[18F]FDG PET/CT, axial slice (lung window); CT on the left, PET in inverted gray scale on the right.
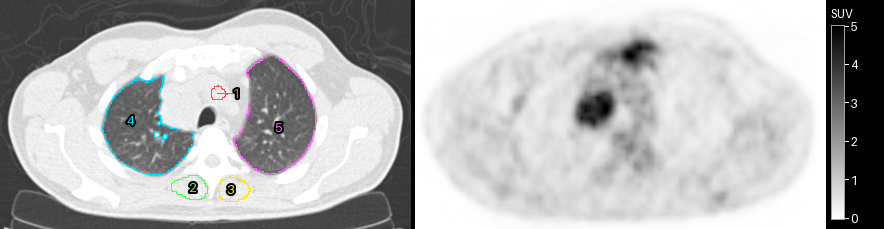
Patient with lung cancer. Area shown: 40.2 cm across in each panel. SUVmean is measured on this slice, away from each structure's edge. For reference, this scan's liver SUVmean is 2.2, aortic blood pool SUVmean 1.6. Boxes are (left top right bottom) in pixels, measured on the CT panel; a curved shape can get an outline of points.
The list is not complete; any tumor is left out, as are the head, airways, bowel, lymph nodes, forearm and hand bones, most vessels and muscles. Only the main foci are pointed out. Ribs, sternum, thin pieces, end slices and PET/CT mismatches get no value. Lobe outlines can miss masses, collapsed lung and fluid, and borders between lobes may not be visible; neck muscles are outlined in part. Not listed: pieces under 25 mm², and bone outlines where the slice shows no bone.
Thoracic level.
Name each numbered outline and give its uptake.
1: aorta
2: right deep back muscles, SUVmean 0.9
3: left deep back muscles, SUVmean 0.8
4: right upper lobe, SUVmean 0.6, well below the liver
5: left upper lobe, SUVmean 0.5, well below the liver
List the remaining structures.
Right clavicle: (175 68 183 78)
Left scapula: outline 356,127 365,127 367,133 350,144 345,161 320,181 317,197 295,201 323,175 341,163 346,155 350,133; SUVmean 1.4
Right scapula: outline 47,124 63,127 63,148 71,163 89,180 113,193 117,197 115,205 103,196 84,199 74,193 82,186 82,179 62,153 59,136 45,129; SUVmean 1.3
Sternum: (174 44 238 69)
Vertebra: outline 206,129 219,129 224,134 227,143 225,158 229,165 239,169 239,173 220,176 211,193 208,182 198,171 183,171 196,164 200,137; SUVmean 1.6
Right ribs: (140 66 151 79) and (99 85 114 108) and (91 128 102 145) and (189 148 196 158) and (100 154 127 178)
Left ribs: (297 66 315 91) and (316 117 325 145) and (229 147 237 158) and (276 165 307 182)
A focus of increased uptake lies in the chest, right of the midline, next to the right upper lobe, at (162 92 198 126); peak above SUV 5, the top of the scale. There is a focus of increased uptake at the edge of the sternum (peak above SUV 5, the top of the scale), at (209 41 236 60).